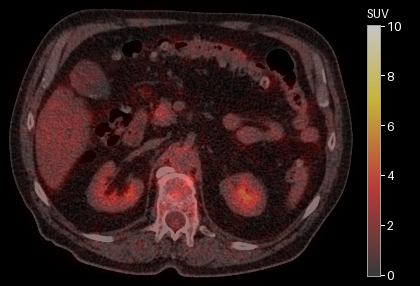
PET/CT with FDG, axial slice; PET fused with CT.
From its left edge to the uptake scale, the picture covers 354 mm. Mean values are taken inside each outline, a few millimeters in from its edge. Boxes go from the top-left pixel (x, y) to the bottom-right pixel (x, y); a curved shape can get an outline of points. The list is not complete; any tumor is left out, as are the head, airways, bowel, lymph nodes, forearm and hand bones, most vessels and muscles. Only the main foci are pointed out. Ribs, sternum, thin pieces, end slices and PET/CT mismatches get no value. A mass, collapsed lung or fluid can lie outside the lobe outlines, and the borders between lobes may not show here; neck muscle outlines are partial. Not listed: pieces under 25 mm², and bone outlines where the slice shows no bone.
Abdominal level.
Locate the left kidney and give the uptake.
At (219, 173) to (266, 217); mean SUV 2.5.
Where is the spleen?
At (288, 173) to (306, 206).
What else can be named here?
Right ribs: (28, 111) to (33, 127) and (34, 181) to (47, 204) and (82, 233) to (112, 241)
Vertebra: (144, 179) to (213, 246); mean SUV 2.3
Right paraspinal muscles: (105, 234) to (169, 258); mean SUV 0.8
Aorta: (168, 144) to (197, 170); mean SUV 1.7
IVC: (144, 139) to (160, 149)
Gallbladder: (70, 61) to (109, 96); mean SUV 1.0
Left paraspinal muscles: (181, 238) to (241, 264); mean SUV 0.8
Pancreas: (153, 99) to (177, 126); mean SUV 2.0
Liver: (36, 87) to (89, 187); mean SUV 1.7
Left ribs: (328, 131) to (335, 149) and (304, 196) to (320, 217) and (233, 242) to (257, 249)
Right kidney: (87, 161) to (143, 210); mean SUV 2.3
Increased uptake in or close to the left kidney lies at (238, 188) to (252, 201); SUV up to 4.6 here.